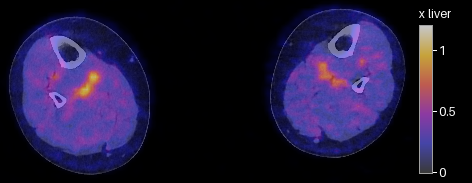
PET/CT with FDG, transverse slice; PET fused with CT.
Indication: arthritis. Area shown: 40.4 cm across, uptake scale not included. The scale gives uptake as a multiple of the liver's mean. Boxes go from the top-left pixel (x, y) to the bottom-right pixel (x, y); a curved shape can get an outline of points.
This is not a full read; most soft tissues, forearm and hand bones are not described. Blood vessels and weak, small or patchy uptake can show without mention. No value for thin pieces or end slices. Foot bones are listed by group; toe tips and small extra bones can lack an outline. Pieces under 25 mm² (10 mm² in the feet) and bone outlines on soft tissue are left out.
The slice passes through the lower legs.
| Structure | Location | Uptake |
|---|---|---|
| left fibula | (352, 77) to (368, 93) | - |
| right fibula | (50, 92) to (66, 108) | - |
| left tibia | (328, 23) to (361, 57) | about 0.2 x liver |
| right tibia | (50, 35) to (86, 68) | about 0.1 x liver |